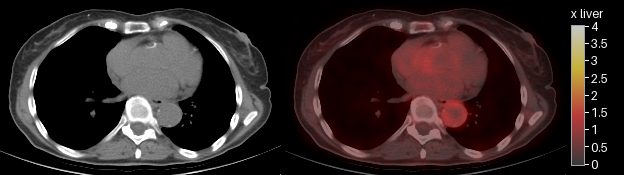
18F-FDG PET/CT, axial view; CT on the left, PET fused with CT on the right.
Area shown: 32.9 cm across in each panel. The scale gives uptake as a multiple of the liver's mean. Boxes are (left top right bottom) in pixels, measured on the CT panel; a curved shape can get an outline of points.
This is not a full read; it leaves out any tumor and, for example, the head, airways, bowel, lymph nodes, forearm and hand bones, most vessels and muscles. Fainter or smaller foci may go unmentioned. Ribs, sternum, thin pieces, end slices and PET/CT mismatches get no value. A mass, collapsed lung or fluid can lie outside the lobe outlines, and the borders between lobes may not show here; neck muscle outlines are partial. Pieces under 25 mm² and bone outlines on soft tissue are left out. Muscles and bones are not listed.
The slice passes through the chest.
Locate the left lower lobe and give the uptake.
At (162 79 235 150); mean uptake 0.3 times the liver's.
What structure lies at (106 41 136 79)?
Right atrium, mean uptake 0.8 times the liver's.
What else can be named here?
Left atrium: (122 73 175 97); mean uptake 0.8 times the liver's
Left upper lobe: outline 177,25 194,30 212,44 223,57 231,78 217,79 207,86 199,87 204,70 202,50 182,32 177,31; mean uptake 0.3 times the liver's
Aorta: (157 102 182 127); mean uptake 0.9 times the liver's
Myocardium: (164 53 201 88)
Right ventricle: (156 34 189 55); mean uptake 0.7 times the liver's
Left ventricle: (156 60 183 82)
Right middle lobe: (47 27 119 84); mean uptake 0.2 times the liver's
Right lower lobe: (34 57 124 149); mean uptake 0.3 times the liver's